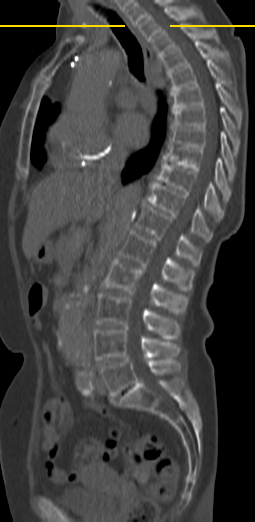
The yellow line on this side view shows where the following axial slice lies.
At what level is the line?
The line crosses the T2 vertebral body.
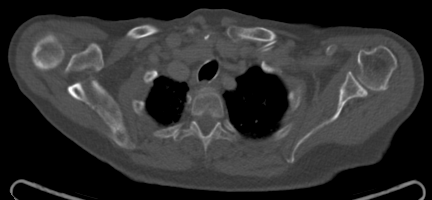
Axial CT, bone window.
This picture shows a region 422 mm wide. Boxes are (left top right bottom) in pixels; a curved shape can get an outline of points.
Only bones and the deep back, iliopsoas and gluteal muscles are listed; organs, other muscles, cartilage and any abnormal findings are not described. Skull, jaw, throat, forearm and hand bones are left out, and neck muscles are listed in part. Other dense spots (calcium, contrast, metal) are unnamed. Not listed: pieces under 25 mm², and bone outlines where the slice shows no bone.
[{"structure": "T2 vertebra", "location": "(192 92 223 116)"}, {"structure": "part of T3", "location": "outline 192,122 197,123 204,137 218,122 222,129 234,136 234,141 213,138 205,147 195,133 176,141 173,138 176,132 179,129 189,129"}, {"structure": "left 1st rib", "location": "(261 62 280 74)"}, {"structure": "left 2nd rib", "location": "(288 92 298 110)"}, {"structure": "left 3rd rib", "location": "(268 125 291 139) and (225 120 238 134)"}, {"structure": "right 1st rib", "location": "(144 71 157 82)"}, {"structure": "right 2nd rib", "location": "(133 100 143 113) and (187 95 190 103)"}, {"structure": "right 3rd rib", "location": "(155 124 181 136)"}, {"structure": "left clavicle", "location": "(228 27 277 44)"}, {"structure": "right clavicle", "location": "(126 25 158 39)"}, {"structure": "left humerus", "location": "(356 46 396 90)"}, {"structure": "right humerus", "location": "(31 32 65 71)"}, {"structure": "left scapula", "location": "outline 349,71 367,89 366,95 349,100 334,121 307,137 296,148 295,160 290,164 288,160 297,142 336,111 338,88 and (328 47 333 54)"}, {"structure": "right scapula", "location": "outline 92,42 100,50 102,65 99,69 103,85 126,110 121,118 126,129 126,146 108,133 94,109 67,91 68,86 89,77 86,71 65,73 64,70 70,57 83,52"}, {"structure": "left deep back muscles", "location": "(210 140 238 162)"}, {"structure": "right deep back muscles", "location": "(172 136 201 161)"}]